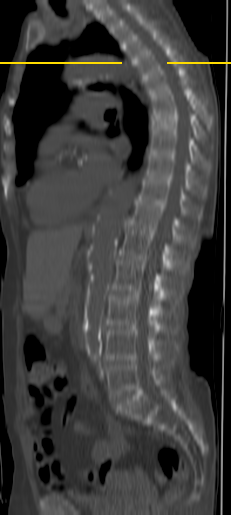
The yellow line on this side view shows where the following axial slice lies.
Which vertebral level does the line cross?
The line runs through the body of T5.
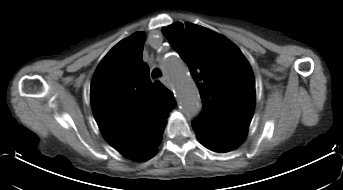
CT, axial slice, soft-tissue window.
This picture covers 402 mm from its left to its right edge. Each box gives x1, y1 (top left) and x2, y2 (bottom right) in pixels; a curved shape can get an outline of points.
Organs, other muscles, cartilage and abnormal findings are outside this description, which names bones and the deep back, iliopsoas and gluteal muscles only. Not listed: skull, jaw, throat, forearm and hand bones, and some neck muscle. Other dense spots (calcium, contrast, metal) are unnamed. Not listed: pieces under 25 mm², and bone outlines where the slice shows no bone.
[{"structure": "T5 vertebra", "location": "x1=167 y1=115 x2=190 y2=137 and x1=167 y1=142 x2=189 y2=162"}, {"structure": "part of T6", "location": "x1=195 y1=151 x2=205 y2=158 and x1=183 y1=142 x2=192 y2=147"}, {"structure": "left 3rd rib", "location": "x1=242 y1=50 x2=253 y2=63"}, {"structure": "left 4th rib", "location": "x1=256 y1=81 x2=260 y2=98"}, {"structure": "left 5th rib", "location": "x1=249 y1=117 x2=257 y2=134"}, {"structure": "left 6th rib", "location": "outline 193,139 210,152 237,152 237,154 226,159 209,157 195,145"}, {"structure": "right 2nd rib", "location": "x1=99 y1=38 x2=120 y2=60"}, {"structure": "right 3rd rib", "location": "x1=84 y1=85 x2=88 y2=103"}, {"structure": "right 4th rib", "location": "x1=90 y1=118 x2=98 y2=133"}, {"structure": "right 5th rib", "location": "x1=106 y1=147 x2=121 y2=160"}, {"structure": "sternum", "location": "x1=148 y1=14 x2=171 y2=29"}, {"structure": "left humerus", "location": "x1=294 y1=57 x2=313 y2=75"}, {"structure": "right humerus", "location": "x1=18 y1=75 x2=50 y2=97"}, {"structure": "left scapula", "location": "outline 268,121 272,121 273,123 270,137 264,137 257,148 259,150 251,156 248,155 248,153 254,150 256,142"}, {"structure": "right scapula", "location": "outline 64,113 68,114 80,137 96,152 100,154 105,154 105,158 95,155 79,138 71,126 65,127 62,125 57,116 61,116"}, {"structure": "left deep back muscles", "location": "x1=186 y1=152 x2=204 y2=165"}, {"structure": "right deep back muscles", "location": "x1=157 y1=152 x2=179 y2=167"}]